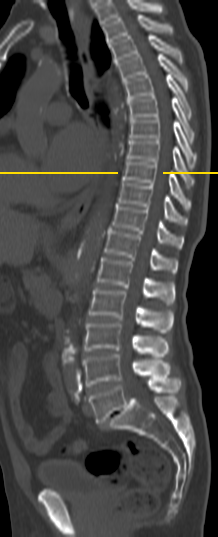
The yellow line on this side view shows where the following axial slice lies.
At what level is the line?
The line runs through the body of T9.
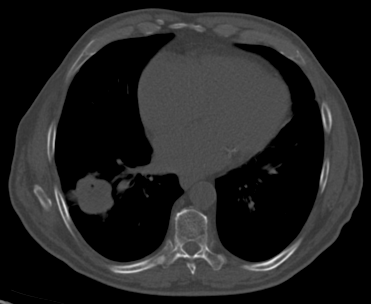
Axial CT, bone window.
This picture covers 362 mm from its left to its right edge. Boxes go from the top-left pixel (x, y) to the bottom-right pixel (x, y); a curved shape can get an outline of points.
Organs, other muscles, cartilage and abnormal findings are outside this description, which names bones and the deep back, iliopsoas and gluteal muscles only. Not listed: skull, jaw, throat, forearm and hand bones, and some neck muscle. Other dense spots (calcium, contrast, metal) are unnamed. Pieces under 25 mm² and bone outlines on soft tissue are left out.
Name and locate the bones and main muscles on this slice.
[{"structure": "part of T8", "location": "(186, 262) to (194, 273)"}, {"structure": "T9 vertebra", "location": "(163, 210) to (222, 269)"}, {"structure": "left 6th rib", "location": "(277, 39) to (305, 64)"}, {"structure": "left 7th rib", "location": "(321, 102) to (331, 133)"}, {"structure": "left 8th rib", "location": "(320, 159) to (328, 192)"}, {"structure": "left 9th rib", "location": "outline (298, 241) (293, 252) (271, 269) (252, 270) (240, 266) (270, 261) and (219, 254) to (226, 262)"}, {"structure": "right 6th rib", "location": "(66, 45) to (94, 79)"}, {"structure": "right 7th rib", "location": "(47, 124) to (54, 161)"}, {"structure": "right 8th rib", "location": "(55, 188) to (76, 238)"}, {"structure": "right 9th rib", "location": "outline (170, 239) (172, 247) (160, 263) (137, 272) (115, 272) (110, 269) (139, 264) (153, 258) (165, 249)"}, {"structure": "right scapula", "location": "(34, 186) to (50, 209)"}, {"structure": "left deep back muscles", "location": "(197, 262) to (240, 283)"}, {"structure": "right deep back muscles", "location": "(146, 262) to (188, 281)"}]